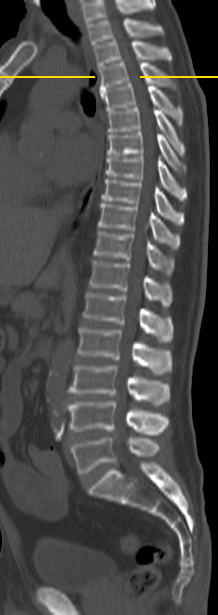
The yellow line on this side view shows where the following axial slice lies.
The line runs through the body of T4.
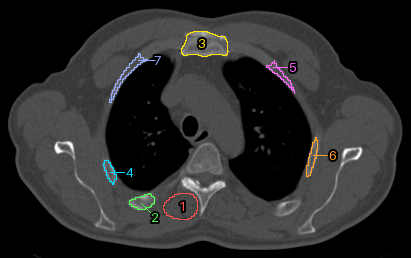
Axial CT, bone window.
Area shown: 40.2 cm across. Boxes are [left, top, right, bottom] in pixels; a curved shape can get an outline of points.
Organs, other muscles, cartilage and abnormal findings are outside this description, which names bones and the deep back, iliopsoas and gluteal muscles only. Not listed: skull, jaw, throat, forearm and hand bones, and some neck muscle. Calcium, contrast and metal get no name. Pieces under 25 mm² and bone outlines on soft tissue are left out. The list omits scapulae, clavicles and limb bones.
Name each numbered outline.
1: right paraspinal muscles
2: right rib 4
3: sternum
4: right rib 3
5: left rib 2
6: left rib 3
7: right rib 2
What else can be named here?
T4: [188, 143, 222, 173] and outline 183,180 199,183 203,188 218,182 225,183 225,186 211,194 201,213 200,199 193,190 183,186
Part of T5: [184, 177, 194, 182]
Left rib 4: [274, 200, 299, 215]
Right rib 5: [180, 168, 186, 177]
Left paraspinal muscles: [209, 194, 243, 219]